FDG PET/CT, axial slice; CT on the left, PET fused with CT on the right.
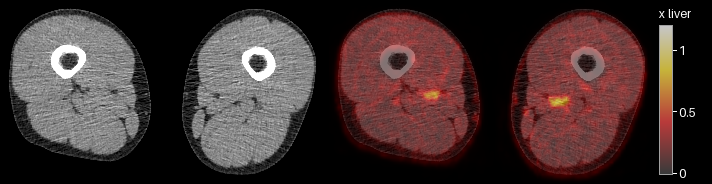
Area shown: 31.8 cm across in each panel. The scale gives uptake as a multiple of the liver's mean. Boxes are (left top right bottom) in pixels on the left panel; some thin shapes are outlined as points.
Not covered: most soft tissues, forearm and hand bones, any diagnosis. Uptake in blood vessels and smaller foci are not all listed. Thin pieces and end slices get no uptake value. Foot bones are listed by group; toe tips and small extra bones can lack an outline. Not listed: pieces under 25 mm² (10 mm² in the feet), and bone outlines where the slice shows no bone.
Thighs.
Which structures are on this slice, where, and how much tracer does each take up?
Outlined structures:
Left femur: (241 46 275 81); mean uptake 0.1 times the liver's
Right femur: (50 44 85 78); mean uptake 0.1 times the liver's